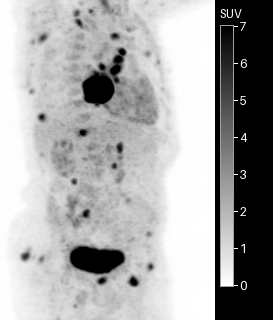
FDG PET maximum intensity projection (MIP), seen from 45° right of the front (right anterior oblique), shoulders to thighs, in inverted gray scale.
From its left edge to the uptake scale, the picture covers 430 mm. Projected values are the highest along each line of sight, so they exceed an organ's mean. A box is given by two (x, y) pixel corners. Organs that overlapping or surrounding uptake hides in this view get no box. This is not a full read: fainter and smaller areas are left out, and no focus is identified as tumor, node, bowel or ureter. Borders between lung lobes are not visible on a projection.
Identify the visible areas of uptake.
| Structure | Location | Uptake |
|---|---|---|
| heart | (87, 70)-(159, 119) | SUV up to 4.6 here |
| right kidney | (44, 130)-(85, 180) | SUV up to 4.4 here |
| left kidney | (98, 134)-(130, 188) | SUV up to 6.2 here |
An area of increased uptake lies in the chest, left of the midline, covering (79, 50)-(124, 107); peak above the display maximum of SUV 7. A focus of increased uptake lies over the spine, at (78, 128)-(89, 137); peak above the display maximum of SUV 7. Focal uptake over the right pelvic bone, at (96, 275)-(107, 284): peak above the display maximum of SUV 7. Focal uptake in the chest, left of the midline, at (108, 31)-(121, 39): SUV up to 6.9 here. Focal uptake in the chest, right of the midline, at (37, 113)-(45, 120): SUV up to 6.8 here. Focal uptake over the left adrenal, at (115, 142)-(124, 153): SUV up to 6.7 here.
Further areas of uptake project over the abdomen or pelvis at (68, 244)-(125, 275), (128, 275)-(139, 287) and (81, 208)-(90, 218); highest among them: peak above the display maximum of SUV 7.